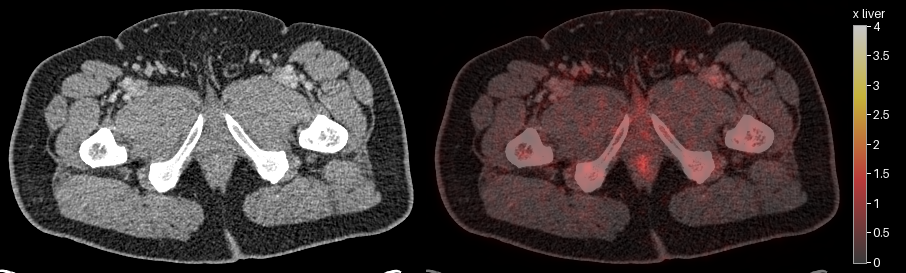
18F-FDG PET/CT, axial slice; CT on the left, PET fused with CT on the right.
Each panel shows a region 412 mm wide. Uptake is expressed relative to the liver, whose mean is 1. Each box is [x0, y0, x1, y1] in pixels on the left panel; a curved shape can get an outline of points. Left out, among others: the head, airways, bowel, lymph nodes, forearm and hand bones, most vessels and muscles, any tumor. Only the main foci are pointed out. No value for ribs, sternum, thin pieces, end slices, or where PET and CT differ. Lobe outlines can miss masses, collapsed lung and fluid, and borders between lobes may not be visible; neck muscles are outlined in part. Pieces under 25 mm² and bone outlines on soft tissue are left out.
Pelvic level.
Left gluteus maximus [248, 164, 373, 223]: mean uptake 0.2 times the liver's. Right gluteus maximus [60, 176, 201, 237]: mean uptake 0.2 times the liver's. The left inferior pubic (ischiopubic) ramus and ischium are at outline 225,113 263,152 284,152 287,169 278,180 273,183 257,171 256,164 229,131 223,117, mean uptake 0.6 times the liver's. Right inferior pubic (ischiopubic) ramus and ischium, outline 200,115 201,132 192,151 182,162 175,185 159,191 149,180 151,164 172,159, mean uptake 0.7 times the liver's. Left femur, [300, 115, 347, 152], mean uptake 0.6 times the liver's. The right femur is at [80, 128, 126, 166], mean uptake 0.5 times the liver's.